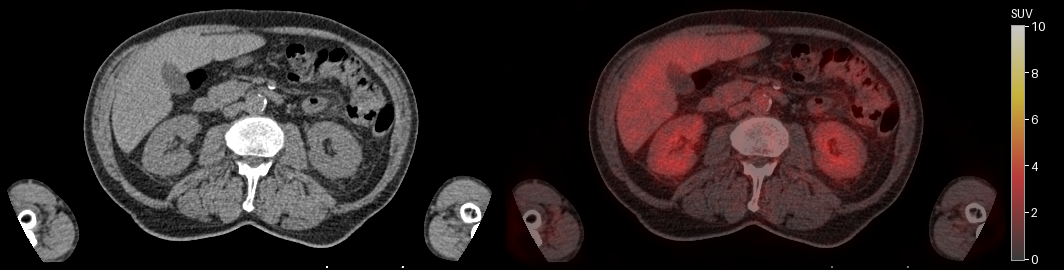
18F-FDG PET/CT, transverse slice; left: CT; right: fused PET/CT.
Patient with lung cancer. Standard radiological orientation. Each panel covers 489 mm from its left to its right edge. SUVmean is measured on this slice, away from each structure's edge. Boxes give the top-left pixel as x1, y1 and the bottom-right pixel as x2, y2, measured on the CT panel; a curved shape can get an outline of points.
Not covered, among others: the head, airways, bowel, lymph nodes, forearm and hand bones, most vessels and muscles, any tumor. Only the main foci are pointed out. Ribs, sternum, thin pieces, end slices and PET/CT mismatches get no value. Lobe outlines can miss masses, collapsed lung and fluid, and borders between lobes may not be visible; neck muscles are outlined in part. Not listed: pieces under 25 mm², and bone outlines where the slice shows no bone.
The slice passes through the abdomen.
The gallbladder is at x1=161 y1=62 x2=188 y2=90, mean SUV 1.3, below the liver. Left kidney, x1=309 y1=122 x2=361 y2=176, mean SUV 2.5, similar to the liver. Right kidney, x1=141 y1=114 x2=197 y2=175, mean SUV 2.7, above the liver. Liver, outline 177,30 200,36 254,34 262,37 264,44 231,58 211,59 184,73 166,61 160,67 160,78 171,90 170,110 133,149 126,152 118,146 112,129 112,105 118,82 128,72 131,59 138,51, mean SUV 2.2. The pancreas is at x1=209 y1=80 x2=248 y2=101, mean SUV 1.6, below the liver. Stomach with its contents: x1=238 y1=57 x2=248 y2=64. The aorta is at x1=245 y1=93 x2=267 y2=113, mean SUV 2.0, similar to the liver. IVC at x1=223 y1=102 x2=244 y2=115. Left paraspinal muscles x1=258 y1=176 x2=322 y2=226: mean SUV 0.7. Right paraspinal muscles x1=180 y1=176 x2=244 y2=218: mean SUV 0.7. Left psoas muscle, x1=283 y1=125 x2=305 y2=167, mean SUV 0.8. The right psoas muscle is at x1=198 y1=127 x2=224 y2=164, mean SUV 0.8. Vertebra: x1=226 y1=117 x2=282 y2=156 and outline 268,164 270,166 267,172 257,177 251,199 253,207 246,210 243,202 248,196 249,182 244,173 238,172 240,165 247,165 254,170 260,165 265,167.